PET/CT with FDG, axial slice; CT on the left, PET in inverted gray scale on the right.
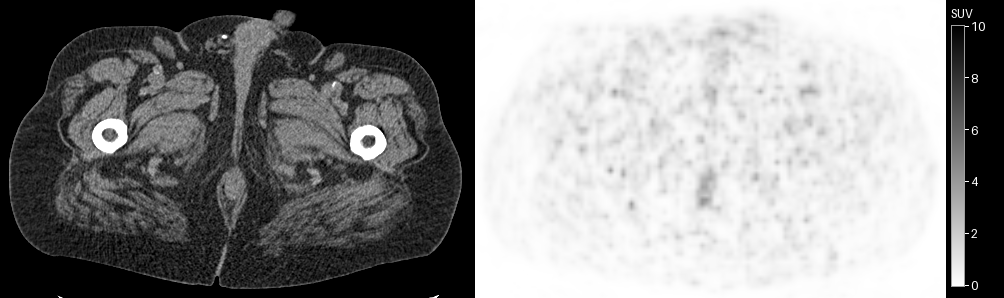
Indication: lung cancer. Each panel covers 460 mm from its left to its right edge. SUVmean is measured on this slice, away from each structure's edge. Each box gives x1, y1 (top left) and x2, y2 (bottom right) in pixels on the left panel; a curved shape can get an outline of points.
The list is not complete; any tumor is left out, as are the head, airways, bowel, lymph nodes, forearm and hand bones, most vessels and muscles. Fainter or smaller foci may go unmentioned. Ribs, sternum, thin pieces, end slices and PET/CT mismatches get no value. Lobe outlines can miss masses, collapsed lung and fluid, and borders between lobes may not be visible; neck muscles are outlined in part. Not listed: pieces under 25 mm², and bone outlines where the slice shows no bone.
Level of the upper thighs, below the pelvic bones.
| Structure | Location | Uptake |
|---|---|---|
| left gluteus maximus | x1=267 y1=184 x2=397 y2=249 | SUVmean 0.6 |
| right gluteus maximus | x1=64 y1=174 x2=183 y2=237 | SUVmean 0.6 |
| left femur | x1=350 y1=125 x2=386 y2=159 | SUVmean 0.9 |
| right femur | x1=92 y1=118 x2=127 y2=153 | SUVmean 1.0 |